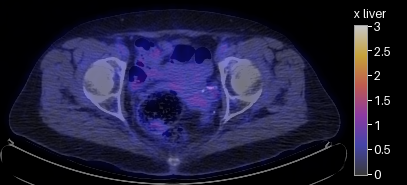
18F-FDG PET/CT, axial slice; PET fused with CT.
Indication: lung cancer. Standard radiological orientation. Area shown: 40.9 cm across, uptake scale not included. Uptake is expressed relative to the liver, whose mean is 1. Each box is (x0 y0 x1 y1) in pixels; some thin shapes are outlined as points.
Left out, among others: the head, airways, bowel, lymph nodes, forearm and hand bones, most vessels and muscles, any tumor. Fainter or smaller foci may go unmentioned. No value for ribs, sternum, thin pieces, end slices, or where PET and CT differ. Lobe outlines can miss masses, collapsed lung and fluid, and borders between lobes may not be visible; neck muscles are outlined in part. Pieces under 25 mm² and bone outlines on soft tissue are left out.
Pelvic level.
| Structure | Location | Uptake |
|---|---|---|
| left external iliac or femoral artery | (220 45 227 50) | - |
| right external iliac or femoral artery | (115 44 121 49) | - |
| left external iliac or femoral vein | (215 48 224 60) | - |
| right external iliac or femoral vein | (120 47 128 58) | - |
| left gluteus maximus | outline 299,105 304,110 303,120 286,131 210,154 201,155 195,151 198,146 235,126 | mean uptake 0.2 times the liver's |
| right gluteus maximus | outline 45,104 58,110 101,120 149,145 154,153 146,156 59,131 45,120 | mean uptake 0.3 times the liver's |
| left gluteus medius | (270 72 300 112) | mean uptake 0.3 times the liver's |
| right gluteus medius | (41 68 71 110) | mean uptake 0.3 times the liver's |
| left gluteus minimus | (260 64 285 105) | - |
| right gluteus minimus | outline 67,70 88,101 88,104 79,101 67,88 65,83 | - |
| left iliopsoas | (229 39 268 57) | mean uptake 0.3 times the liver's |
| right iliopsoas | (76 39 117 57) | mean uptake 0.4 times the liver's |
| left ilium and acetabulum | (219 57 260 122) | mean uptake 0.3 times the liver's |
| right ilium and acetabulum | (86 57 125 120) | mean uptake 0.3 times the liver's |
| coccyx or lowest sacrum | (168 157 179 165) | - |
| left femur | (231 65 262 96) | mean uptake 0.1 times the liver's |
| right femur | (83 67 113 95) | mean uptake 0.2 times the liver's |